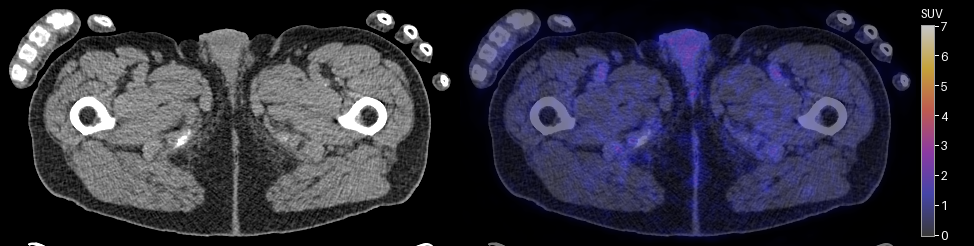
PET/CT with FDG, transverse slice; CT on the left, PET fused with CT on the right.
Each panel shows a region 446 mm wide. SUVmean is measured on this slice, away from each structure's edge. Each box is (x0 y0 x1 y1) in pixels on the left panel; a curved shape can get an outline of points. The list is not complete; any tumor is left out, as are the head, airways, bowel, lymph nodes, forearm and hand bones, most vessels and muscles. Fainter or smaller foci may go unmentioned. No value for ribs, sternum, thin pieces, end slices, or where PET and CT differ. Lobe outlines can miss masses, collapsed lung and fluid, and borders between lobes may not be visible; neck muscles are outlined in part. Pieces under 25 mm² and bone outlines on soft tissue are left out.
Upper thighs.
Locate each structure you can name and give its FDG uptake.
Anatomy and uptake:
- Left gluteus maximus: (271 147 387 209); SUVmean 0.6
- Right gluteus maximus: (71 144 199 208); SUVmean 0.6
- Right ischium: (177 135 187 145)
- Left femur: (338 97 386 135); SUVmean 0.5
- Right femur: (70 97 115 134); SUVmean 0.5